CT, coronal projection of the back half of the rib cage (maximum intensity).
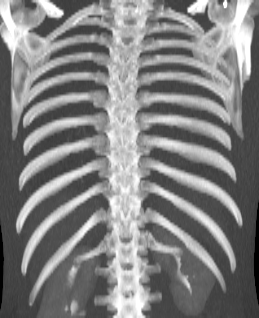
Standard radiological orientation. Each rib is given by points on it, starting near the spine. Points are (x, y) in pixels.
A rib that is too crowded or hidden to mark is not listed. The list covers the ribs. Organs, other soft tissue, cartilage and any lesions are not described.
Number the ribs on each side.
Right 1st rib: (102, 11) (82, 13)
Right 2nd rib: (101, 22) (80, 23) (58, 31)
Right 3rd rib: (98, 39) (77, 39) (56, 47)
Right 4th rib: (95, 57) (75, 58) (53, 64)
Right 5th rib: (94, 76) (73, 76) (52, 82)
Right 6th rib: (93, 96) (72, 97) (51, 103)
Right 7th rib: (93, 120) (72, 122) (52, 128)
Right 8th rib: (94, 142) (73, 147) (53, 156)
Right 9th rib: (95, 164) (74, 175) (54, 186)
Right 10th rib: (96, 189) (75, 202) (54, 216)
Right 11th rib: (96, 217) (76, 238) (56, 257)
Right 12th rib: (98, 250) (77, 259)
Left 1st rib: (160, 14) (180, 18)
Left 2nd rib: (158, 28) (179, 28)
Left 3rd rib: (156, 44) (176, 44)
Left 4th rib: (153, 59) (174, 58) (194, 64)
Left 5th rib: (152, 76) (173, 75) (193, 79)
Left 6th rib: (151, 97) (172, 98) (193, 102)
Left 7th rib: (151, 120) (172, 121) (193, 125)
Left 8th rib: (152, 141) (173, 146) (194, 153)
Left 9th rib: (153, 164) (174, 174) (195, 182)
Left 10th rib: (154, 188) (175, 199) (196, 213)
Left 11th rib: (154, 216) (176, 230) (197, 249)
Left 12th rib: (155, 245) (177, 250)